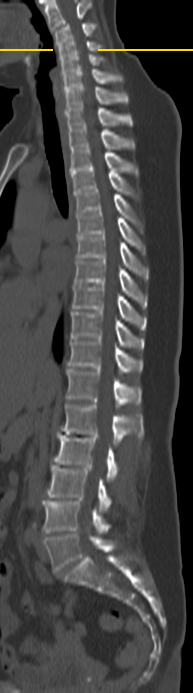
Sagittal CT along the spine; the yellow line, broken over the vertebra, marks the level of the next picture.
The line crosses the C4 vertebral body.
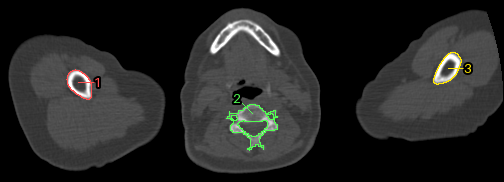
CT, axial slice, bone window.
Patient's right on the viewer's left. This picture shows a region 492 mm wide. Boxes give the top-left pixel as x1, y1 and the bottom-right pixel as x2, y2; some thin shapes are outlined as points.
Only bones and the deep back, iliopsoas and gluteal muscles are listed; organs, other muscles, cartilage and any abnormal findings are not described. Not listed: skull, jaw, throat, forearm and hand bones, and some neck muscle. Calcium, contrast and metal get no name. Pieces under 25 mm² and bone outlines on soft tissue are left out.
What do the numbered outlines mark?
1: right humerus
2: C4 vertebra
3: left humerus